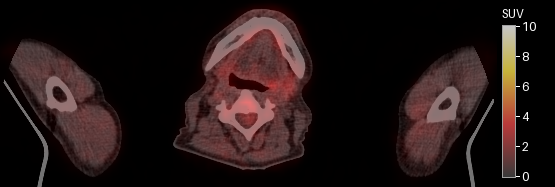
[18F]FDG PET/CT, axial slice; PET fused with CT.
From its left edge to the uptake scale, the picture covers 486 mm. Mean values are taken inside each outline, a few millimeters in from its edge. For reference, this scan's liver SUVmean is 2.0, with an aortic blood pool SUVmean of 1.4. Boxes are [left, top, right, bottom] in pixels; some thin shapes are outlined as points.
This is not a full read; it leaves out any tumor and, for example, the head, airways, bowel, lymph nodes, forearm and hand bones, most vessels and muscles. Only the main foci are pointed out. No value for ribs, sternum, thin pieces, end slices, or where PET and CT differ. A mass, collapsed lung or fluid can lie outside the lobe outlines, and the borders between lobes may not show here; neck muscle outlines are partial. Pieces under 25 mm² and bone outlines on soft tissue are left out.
Level of the middle cervical spine.
The left humerus is at [427, 87, 459, 122], SUVmean about 0.7. The right humerus is at [46, 76, 76, 112], SUVmean about 0.8. Cervical vertebra outline 242,90 247,90 261,109 265,108 267,100 273,104 270,109 272,119 262,123 249,140 232,123 222,122 219,119 221,110 216,108 224,101 224,108 229,110: SUVmean about 2.3.